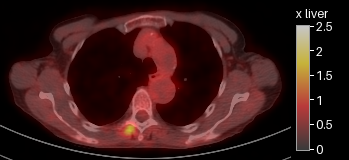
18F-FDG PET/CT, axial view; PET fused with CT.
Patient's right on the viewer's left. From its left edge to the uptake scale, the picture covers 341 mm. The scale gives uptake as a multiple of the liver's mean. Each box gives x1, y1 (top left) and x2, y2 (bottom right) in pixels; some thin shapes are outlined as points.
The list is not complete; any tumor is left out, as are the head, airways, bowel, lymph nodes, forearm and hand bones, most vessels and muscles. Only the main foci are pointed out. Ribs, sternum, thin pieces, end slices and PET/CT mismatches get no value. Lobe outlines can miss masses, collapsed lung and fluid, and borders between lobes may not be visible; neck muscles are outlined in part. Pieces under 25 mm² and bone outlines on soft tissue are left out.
The slice passes through the chest.
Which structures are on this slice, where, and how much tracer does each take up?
| Structure | Location | Uptake |
|---|---|---|
| right lower lobe | x1=96 y1=113 x2=122 y2=124 | - |
| left upper lobe | x1=157 y1=23 x2=221 y2=125 | mean uptake 0.2 times the liver's |
| right upper lobe | x1=69 y1=29 x2=147 y2=122 | mean uptake 0.2 times the liver's |
| aorta | x1=149 y1=76 x2=174 y2=103 and x1=152 y1=41 x2=175 y2=67 | mean uptake 0.7 times the liver's |
| left deep back muscles | x1=145 y1=127 x2=164 y2=139 | - |
| right deep back muscles | x1=117 y1=126 x2=137 y2=139 | - |
| left scapula | outline 245,91 248,92 247,98 237,102 229,115 216,127 218,135 210,138 197,137 187,141 190,134 206,131 222,119 228,113 234,95 | - |
| right scapula | outline 40,92 51,93 58,114 67,123 73,125 76,130 88,137 95,138 96,141 74,136 74,131 55,113 52,102 48,98 42,98 39,95 | - |
| sternum | x1=124 y1=16 x2=165 y2=30 | - |
| vertebrae (parts of two levels) | outline 139,90 147,93 151,103 151,118 158,124 149,125 142,130 132,124 119,127 121,122 131,117 132,99 and x1=138 y1=134 x2=142 y2=140 | mean uptake 0.8 times the liver's |
| right ribs | x1=72 y1=42 x2=82 y2=59 and x1=64 y1=83 x2=69 y2=94 and x1=70 y1=102 x2=78 y2=114 and x1=85 y1=122 x2=100 y2=130 | - |
| left ribs | x1=213 y1=40 x2=221 y2=57 and x1=218 y1=82 x2=224 y2=95 and x1=205 y1=105 x2=213 y2=116 and x1=181 y1=123 x2=198 y2=131 | - |
Focal uptake in the right deep back muscles, at x1=125 y1=125 x2=133 y2=133: peak uptake 1.8 times the liver's mean.